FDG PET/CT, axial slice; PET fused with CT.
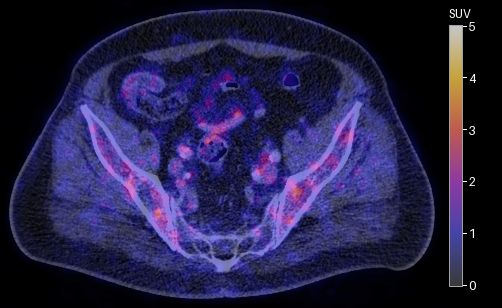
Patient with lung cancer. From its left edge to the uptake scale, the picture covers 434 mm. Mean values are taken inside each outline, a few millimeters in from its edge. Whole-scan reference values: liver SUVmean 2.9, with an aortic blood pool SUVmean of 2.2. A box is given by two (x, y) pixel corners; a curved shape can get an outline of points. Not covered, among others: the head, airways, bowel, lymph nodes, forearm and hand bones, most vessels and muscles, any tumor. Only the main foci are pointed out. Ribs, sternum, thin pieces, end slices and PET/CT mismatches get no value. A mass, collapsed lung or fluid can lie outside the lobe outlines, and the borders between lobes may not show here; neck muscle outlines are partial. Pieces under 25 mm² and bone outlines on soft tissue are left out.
Pelvis.
The left iliac artery is at (270, 150)-(279, 161). The right iliac artery is at (177, 146)-(190, 158). The left iliac vein is at (262, 162)-(276, 182), mean SUV 1.5, below the liver. The right iliac vein is at (168, 157)-(183, 173). Left gluteus maximus, (270, 210)-(393, 267), mean SUV 0.6. Right gluteus maximus (50, 203)-(176, 269): mean SUV 0.6. Left gluteus medius, (317, 125)-(393, 213), mean SUV 0.8. The right gluteus medius is at (53, 130)-(126, 210), mean SUV 0.8. Left gluteus minimus outline (362, 113) (369, 113) (378, 123) (367, 142) (363, 158) (343, 181) (322, 192) (353, 150) (357, 117): mean SUV 0.8. Right gluteus minimus outline (76, 116) (84, 125) (93, 152) (121, 183) (127, 196) (111, 189) (91, 169) (71, 135) (70, 122): mean SUV 0.7. The left iliopsoas muscle is at (282, 102)-(352, 170), mean SUV 0.8. The right iliopsoas muscle is at (96, 108)-(158, 169), mean SUV 0.8. Left iliac bone, outline (357, 102) (362, 104) (345, 164) (275, 246) (280, 195) (286, 182) (320, 157), mean SUV 1.6. The right iliac bone is at outline (85, 104) (107, 127) (122, 152) (159, 181) (170, 210) (173, 237) (168, 243) (149, 223) (125, 185) (97, 157) (88, 122) (80, 109) (80, 105), mean SUV 1.5. Sacrum, outline (274, 198) (277, 199) (274, 244) (262, 255) (244, 253) (230, 269) (221, 272) (204, 257) (186, 257) (175, 247) (171, 201) (176, 204) (185, 223) (198, 233) (243, 236) (261, 224) (266, 208), mean SUV 0.9.